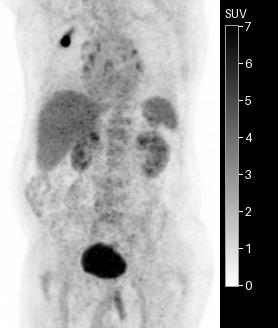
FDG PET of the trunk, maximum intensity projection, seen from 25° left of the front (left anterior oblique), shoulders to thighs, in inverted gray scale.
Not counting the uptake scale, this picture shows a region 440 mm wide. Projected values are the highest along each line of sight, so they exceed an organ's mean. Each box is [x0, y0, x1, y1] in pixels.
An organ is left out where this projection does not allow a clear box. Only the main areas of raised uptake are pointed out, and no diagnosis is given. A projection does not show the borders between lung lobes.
| Structure | Location | Uptake |
|---|---|---|
| liver | [33, 89, 114, 172] | projected value about SUV 3.6 |
| spleen | [138, 96, 180, 139] | projected value about SUV 3.2 |
| right kidney | [68, 129, 102, 172] | peak SUV 6.3 in this picture |
| left kidney | [131, 132, 171, 180] | peak SUV 5.9 in this picture |
| urinary bladder | [79, 242, 128, 280] | peak above SUV 7, the top of the scale |
A focus of increased uptake lies in the chest, right of the midline, at [59, 30, 72, 47]; peak above SUV 7, the top of the scale.